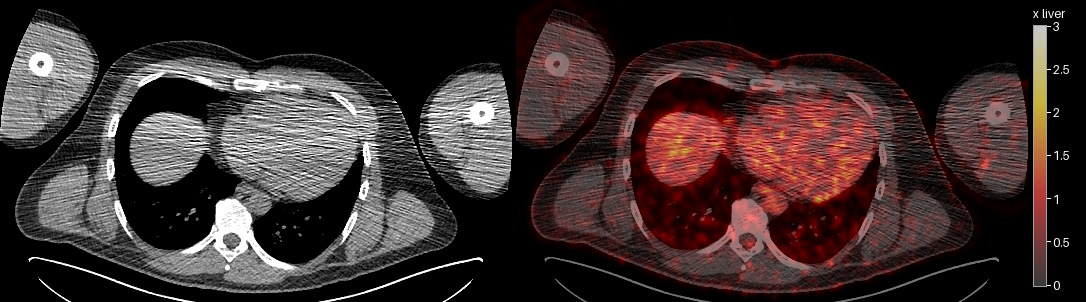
[18F]FDG PET/CT, transverse slice; left: CT; right: fused PET/CT.
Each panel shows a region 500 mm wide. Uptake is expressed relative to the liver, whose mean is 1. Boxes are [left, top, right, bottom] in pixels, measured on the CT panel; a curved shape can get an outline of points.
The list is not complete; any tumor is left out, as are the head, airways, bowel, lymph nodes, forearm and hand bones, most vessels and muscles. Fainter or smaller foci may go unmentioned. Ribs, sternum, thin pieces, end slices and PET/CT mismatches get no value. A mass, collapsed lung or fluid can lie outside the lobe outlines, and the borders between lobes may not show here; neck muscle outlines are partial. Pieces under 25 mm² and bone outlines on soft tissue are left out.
Level of the lung bases and upper abdomen.
| Structure | Location | Uptake |
|---|---|---|
| liver | [135, 118, 195, 179] | here 1.1 times the whole liver's mean |
| left lower lobe | [253, 201, 349, 263] | mean uptake 0.4 times the liver's |
| right lower lobe | [115, 140, 238, 249] | mean uptake 0.4 times the liver's |
| right middle lobe | [115, 80, 229, 145] | mean uptake 0.3 times the liver's |
| left upper lobe | outline 359,152 363,157 363,168 352,209 347,212 334,203 318,200 339,186 | mean uptake 0.3 times the liver's |
| myocardium | outline 329,111 342,116 353,128 356,142 353,160 345,174 320,194 305,200 288,197 281,187 307,190 337,169 348,140 345,128 339,121 326,120 307,137 280,152 271,166 269,153 281,139 | mean uptake 0.9 times the liver's |
| left atrium | [264, 170, 280, 186] | - |
| right atrium | [223, 118, 267, 174] | mean uptake 1.1 times the liver's |
| left ventricle | [272, 121, 347, 189] | mean uptake 0.9 times the liver's |
| right ventricle | [244, 96, 328, 152] | mean uptake 0.8 times the liver's |
| aorta | [249, 193, 272, 215] | mean uptake 1.0 times the liver's |
| left deep back muscles | [234, 255, 276, 280] | mean uptake 0.2 times the liver's |
| right deep back muscles | [189, 250, 223, 271] | mean uptake 0.2 times the liver's |
| left humerus | [469, 102, 494, 124] | mean uptake 0.3 times the liver's |
| right humerus | [29, 52, 53, 76] | mean uptake 0.3 times the liver's |
| sternum | [233, 78, 262, 90] | - |
| vertebrae (parts of two levels) | [215, 199, 250, 249] and [217, 247, 237, 261] | - |
| right ribs | [138, 75, 160, 86] and [109, 115, 117, 137] and [107, 159, 113, 180] and [115, 201, 130, 235] and [183, 227, 216, 254] | - |
| left ribs | [332, 93, 354, 114] and [363, 142, 370, 164] and [360, 181, 368, 200] and [341, 211, 356, 241] and outline 250,232 258,245 269,256 291,265 291,267 278,267 263,260 248,242 247,237 | - |